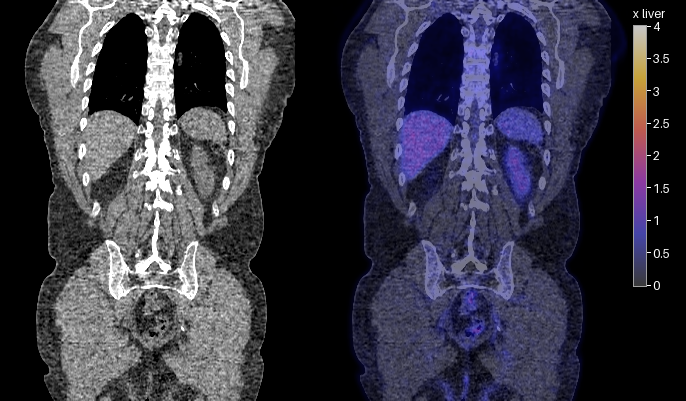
FDG PET/CT, coronal slice; left: CT; right: fused PET/CT.
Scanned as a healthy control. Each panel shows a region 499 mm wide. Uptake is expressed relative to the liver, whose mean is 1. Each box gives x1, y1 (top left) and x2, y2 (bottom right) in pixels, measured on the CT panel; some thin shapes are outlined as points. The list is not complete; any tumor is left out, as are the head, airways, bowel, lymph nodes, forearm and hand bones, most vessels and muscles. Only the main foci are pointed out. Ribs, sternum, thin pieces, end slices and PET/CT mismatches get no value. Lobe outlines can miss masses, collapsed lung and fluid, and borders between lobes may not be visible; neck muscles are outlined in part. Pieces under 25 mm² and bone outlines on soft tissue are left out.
The plane lies in the back part of the trunk.
Left kidney: x1=192 y1=148 x2=213 y2=195. The liver is at x1=84 y1=113 x2=134 y2=180, mean uptake on this slice 1.0 times the whole liver's mean. Left lower lobe x1=174 y1=34 x2=226 y2=119: mean uptake 0.3 times the liver's. Right lower lobe, x1=88 y1=40 x2=146 y2=123, mean uptake 0.3 times the liver's. Left upper lobe x1=180 y1=16 x2=223 y2=56: mean uptake 0.3 times the liver's. Right upper lobe, x1=98 y1=16 x2=145 y2=60, mean uptake 0.3 times the liver's. Spleen, x1=182 y1=110 x2=225 y2=144, mean uptake 0.8 times the liver's. Aorta at x1=180 y1=54 x2=181 y2=59 and x1=180 y1=61 x2=181 y2=65. Left deep back muscles x1=159 y1=195 x2=195 y2=254 and x1=169 y1=0 x2=182 y2=11: mean uptake 0.2 times the liver's. Right deep back muscles, x1=115 y1=181 x2=152 y2=257 and x1=143 y1=0 x2=160 y2=11, mean uptake 0.2 times the liver's. Left gluteus maximus x1=169 y1=269 x2=248 y2=400: mean uptake 0.2 times the liver's. Right gluteus maximus, x1=57 y1=266 x2=135 y2=400, mean uptake 0.2 times the liver's. Left gluteus medius x1=196 y1=246 x2=217 y2=286: mean uptake 0.2 times the liver's. Right gluteus medius x1=91 y1=244 x2=109 y2=283: mean uptake 0.2 times the liver's. Left ilium, x1=180 y1=241 x2=196 y2=299, mean uptake 0.4 times the liver's. Right ilium, x1=106 y1=240 x2=126 y2=299, mean uptake 0.5 times the liver's. The sacrum is at x1=122 y1=256 x2=182 y2=295, mean uptake 0.3 times the liver's. Left scapula: outline 213,0 242,0 240,0 236,4 235,12 242,20 242,43 240,47 240,53 242,58 246,61 248,67 246,84 244,87 240,87 243,63 239,58 238,53 238,48 241,41 241,22 231,6. Right scapula, outline 77,0 87,0 93,7 104,7 113,1 114,3 108,8 95,9 91,13 89,24 82,29 79,38 81,52 77,63 78,77 73,85 71,82 71,66 79,50 79,32 90,17 86,7, mean uptake 0.5 times the liver's. The vertebrae (parts of 15 levels) are at x1=181 y1=1 x2=187 y2=8 and x1=155 y1=4 x2=174 y2=15 and x1=147 y1=13 x2=161 y2=22 and x1=167 y1=15 x2=179 y2=24 and x1=151 y1=25 x2=157 y2=44 and x1=165 y1=28 x2=171 y2=44 and x1=149 y1=45 x2=170 y2=60 and x1=148 y1=63 x2=170 y2=77 and x1=147 y1=78 x2=170 y2=93 and x1=147 y1=94 x2=156 y2=106 and x1=160 y1=94 x2=170 y2=106 and x1=148 y1=108 x2=153 y2=119 and x1=163 y1=110 x2=168 y2=119 and x1=145 y1=121 x2=152 y2=137 and x1=162 y1=123 x2=168 y2=141 and x1=143 y1=142 x2=170 y2=169 and outline 147,160 150,173 155,170 163,173 165,160 168,162 169,168 179,170 179,172 175,175 165,174 164,189 160,188 158,182 151,189 151,179 143,173 and x1=133 y1=173 x2=137 y2=176 and x1=166 y1=180 x2=170 y2=191 and x1=145 y1=181 x2=149 y2=189 and x1=177 y1=186 x2=181 y2=194 and x1=154 y1=190 x2=168 y2=208 and x1=168 y1=205 x2=172 y2=210 and x1=154 y1=212 x2=158 y2=229 and x1=152 y1=230 x2=156 y2=242 and x1=152 y1=243 x2=156 y2=255, mean uptake 0.6 times the liver's. The right ribs are at x1=135 y1=12 x2=146 y2=18 and x1=100 y1=20 x2=114 y2=34 and x1=145 y1=28 x2=151 y2=36 and x1=147 y1=41 x2=151 y2=50 and x1=92 y1=42 x2=101 y2=55 and x1=147 y1=59 x2=148 y2=66 and x1=86 y1=63 x2=93 y2=74 and x1=146 y1=76 x2=148 y2=82 and x1=84 y1=79 x2=91 y2=91 and x1=144 y1=88 x2=148 y2=97 and x1=82 y1=97 x2=87 y2=109 and x1=142 y1=104 x2=147 y2=115 and x1=80 y1=119 x2=85 y2=128 and x1=138 y1=126 x2=143 y2=132 and x1=80 y1=145 x2=84 y2=159 and x1=135 y1=149 x2=141 y2=160 and x1=82 y1=173 x2=88 y2=185 and x1=93 y1=202 x2=99 y2=214. The left ribs are at outline 193,3 203,4 204,6 208,7 212,10 213,14 217,16 219,21 203,9 195,8 192,5 and x1=180 y1=15 x2=187 y2=21 and x1=172 y1=29 x2=178 y2=37 and x1=220 y1=32 x2=229 y2=44 and x1=171 y1=42 x2=174 y2=52 and x1=225 y1=51 x2=231 y2=63 and x1=170 y1=60 x2=172 y2=66 and x1=226 y1=69 x2=234 y2=79 and x1=169 y1=75 x2=172 y2=82 and x1=225 y1=83 x2=232 y2=96 and x1=169 y1=89 x2=172 y2=99 and x1=227 y1=102 x2=232 y2=115 and x1=169 y1=104 x2=174 y2=115 and x1=229 y1=121 x2=234 y2=132 and x1=170 y1=124 x2=176 y2=134 and x1=228 y1=149 x2=232 y2=164 and x1=173 y1=149 x2=178 y2=159 and x1=223 y1=176 x2=228 y2=188 and x1=213 y1=203 x2=217 y2=214.